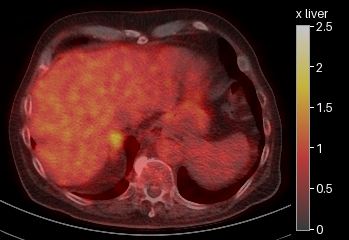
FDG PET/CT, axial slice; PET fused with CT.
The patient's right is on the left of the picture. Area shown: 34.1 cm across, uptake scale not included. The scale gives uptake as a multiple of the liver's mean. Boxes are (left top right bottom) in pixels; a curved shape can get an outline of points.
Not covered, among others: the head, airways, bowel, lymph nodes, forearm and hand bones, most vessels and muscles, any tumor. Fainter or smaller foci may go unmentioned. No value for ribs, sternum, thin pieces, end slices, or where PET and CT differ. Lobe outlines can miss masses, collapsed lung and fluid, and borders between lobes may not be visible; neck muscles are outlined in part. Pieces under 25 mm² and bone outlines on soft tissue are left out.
Level of the lung bases and upper abdomen.
The liver is at (31 49 174 184), here 1.0 times the whole liver's mean. The left lower lobe is at outline 257,161 254,171 227,198 209,203 195,202 179,192 178,172 181,168 185,168 187,175 197,186 215,191 228,188 244,179 and outline 242,76 245,76 253,85 260,108 262,130 257,125 254,108 248,101 245,86 237,79 and (259 133 263 153). Right lower lobe: outline 122,179 127,181 127,185 125,190 117,196 109,198 83,196 103,193 113,188 and (126 136 139 174). Left upper lobe: (220 40 244 78). The spleen is at (187 133 249 183), mean uptake 0.7 times the liver's. Stomach, (165 102 208 137), mean uptake 0.8 times the liver's. Myocardium: (184 57 208 84). Right ventricle: (157 47 190 76). Aorta, (156 139 182 164), mean uptake 0.9 times the liver's. Inferior vena cava at (113 113 130 129). The left deep back muscles are at (156 206 194 218), mean uptake 0.3 times the liver's. Right deep back muscles, (105 202 146 214), mean uptake 0.3 times the liver's. Sternum at (139 37 144 43). Vertebrae (parts of two levels) (132 158 173 207) and (149 210 153 216): mean uptake 0.7 times the liver's. Right ribs: (40 64 46 69) and (25 96 30 113) and (22 128 29 146) and (33 159 44 177) and (66 193 86 204). Left ribs at (256 91 264 105) and (263 119 269 134) and (261 146 268 163) and (236 179 251 196) and (173 189 205 208).